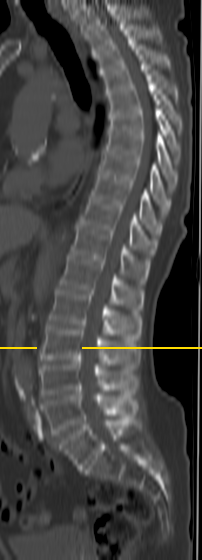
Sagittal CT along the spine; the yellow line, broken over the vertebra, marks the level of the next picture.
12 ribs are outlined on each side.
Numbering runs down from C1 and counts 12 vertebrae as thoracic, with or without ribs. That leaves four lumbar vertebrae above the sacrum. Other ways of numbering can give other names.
The line crosses the L2 vertebral body.
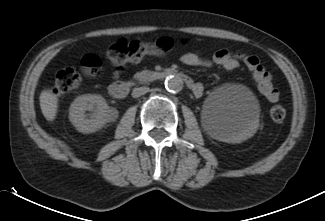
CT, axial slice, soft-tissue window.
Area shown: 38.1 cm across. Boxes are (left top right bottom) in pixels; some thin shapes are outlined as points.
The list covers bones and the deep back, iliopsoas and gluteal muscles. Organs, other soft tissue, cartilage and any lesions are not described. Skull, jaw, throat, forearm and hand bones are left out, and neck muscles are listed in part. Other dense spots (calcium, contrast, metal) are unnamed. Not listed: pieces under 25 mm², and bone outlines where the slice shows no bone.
L2 vertebra: outline 155,96 166,98 173,104 176,116 175,136 192,145 188,147 173,141 170,145 164,145 160,150 159,174 156,179 153,176 155,149 142,139 135,139 143,131 140,117 142,107. Left deep back muscles at (163 150 210 187). Right deep back muscles: (104 147 153 184). Left psoas at (182 108 201 142). The right psoas is at (116 108 134 137).